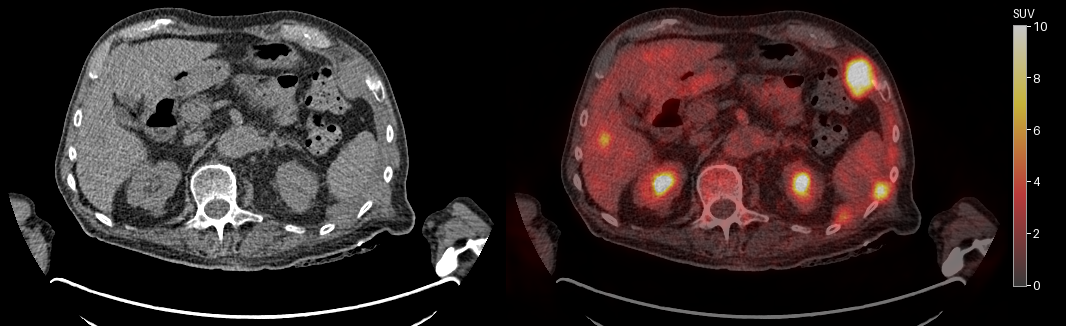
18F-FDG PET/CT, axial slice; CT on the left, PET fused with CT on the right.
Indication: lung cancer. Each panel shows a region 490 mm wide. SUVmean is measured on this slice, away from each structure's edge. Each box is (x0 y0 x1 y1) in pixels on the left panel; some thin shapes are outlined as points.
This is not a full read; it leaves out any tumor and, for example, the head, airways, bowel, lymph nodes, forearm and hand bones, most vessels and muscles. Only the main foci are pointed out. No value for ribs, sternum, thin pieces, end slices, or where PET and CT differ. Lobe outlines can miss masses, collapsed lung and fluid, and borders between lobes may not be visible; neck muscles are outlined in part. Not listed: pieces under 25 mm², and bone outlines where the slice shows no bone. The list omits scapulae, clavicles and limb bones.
The slice passes through the abdomen.
Anatomy and uptake:
Left adrenal gland: (271 133 294 146)
Gallbladder: (114 109 125 122)
Left kidney: (275 161 317 212); SUVmean about 5.2
Right kidney: (126 161 180 209); SUVmean about 3.4
Liver: (75 38 217 211); SUVmean about 2.2 away from the focus
Pancreas: (180 93 211 122)
Spleen: (328 130 377 202) and (328 206 339 214); SUVmean about 2.2
Stomach: (167 58 230 97) and (246 42 297 68); SUVmean about 1.5
Aorta: (217 126 259 157); SUVmean about 1.8
Inferior vena cava: (183 130 205 145)
Portal and splenic vein: (191 101 227 120)
Left deep back muscles: (228 224 293 257); SUVmean about 0.9
Right deep back muscles: (157 232 217 254); SUVmean about 0.7
Right psoas: (186 203 191 209)
Vertebra: (188 164 262 239); SUVmean about 2.6
Right ribs: (74 110 80 125) and (69 147 76 158) and (67 175 74 188) and (95 213 111 225)
Left ribs: (366 81 384 100) and (388 126 391 140) and (385 167 391 180) and (358 201 371 215) and (321 224 333 234) and (286 226 303 232)
On PET there is increased uptake at (286 171 304 198), in or next to the left kidney (peak over SUV 10, where the scale ends). Increased uptake in or close to the right kidney lies at (144 170 170 198); peak over SUV 10, where the scale ends.
Focal uptake in the liver, at (92 131 105 148): peak SUV 6.5 in this picture.
There is also increased uptake at (338 57 369 97), (366 180 385 201) and (333 212 341 220) (brightest of these: peak over SUV 10, where the scale ends).